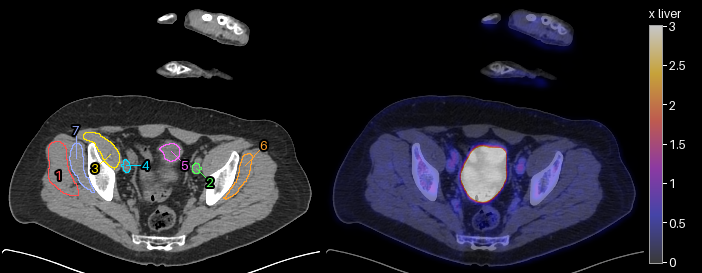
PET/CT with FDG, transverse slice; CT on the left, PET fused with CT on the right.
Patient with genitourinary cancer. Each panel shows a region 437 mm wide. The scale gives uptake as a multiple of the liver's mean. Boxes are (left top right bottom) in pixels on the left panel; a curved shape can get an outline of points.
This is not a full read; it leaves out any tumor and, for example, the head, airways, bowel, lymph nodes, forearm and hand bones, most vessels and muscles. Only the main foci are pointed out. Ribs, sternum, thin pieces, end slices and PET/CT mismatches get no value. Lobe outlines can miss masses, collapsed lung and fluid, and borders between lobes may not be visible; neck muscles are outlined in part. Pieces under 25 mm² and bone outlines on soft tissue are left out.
Pelvis.
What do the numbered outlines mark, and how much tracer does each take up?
1: right gluteus medius, mean uptake 0.3 times the liver's
2: left external iliac vein
3: right iliopsoas, mean uptake 0.3 times the liver's
4: right external iliac vein
5: urinary bladder, peak above 3 times the liver's mean, the top of the scale
6: left gluteus minimus, mean uptake 0.3 times the liver's
7: right gluteus minimus, mean uptake 0.3 times the liver's
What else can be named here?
Left external iliac artery: (195 156 201 162)
Right external iliac artery: (125 149 135 162)
Left gluteus maximus: outline 267,199 270,199 271,207 262,217 197,245 188,244 188,240 207,223 221,217 236,215; mean uptake 0.2 times the liver's
Right gluteus maximus: outline 47,182 61,194 77,200 82,205 119,224 127,232 130,243 121,243 111,235 52,209 47,204 43,192; mean uptake 0.3 times the liver's
Left gluteus medius: (219 154 273 212); mean uptake 0.3 times the liver's
Left iliopsoas: (202 140 242 173); mean uptake 0.2 times the liver's
Left ilium: (206 151 238 205); mean uptake 0.6 times the liver's
Right ilium: (87 143 114 200); mean uptake 0.7 times the liver's
Sacrum: (132 234 184 250); mean uptake 0.4 times the liver's
Increased uptake in or close to the urinary bladder lies at (137 146 181 201); peak above 3 times the liver's mean, the top of the scale. The bladder's uptake reaches beyond its CT outline.